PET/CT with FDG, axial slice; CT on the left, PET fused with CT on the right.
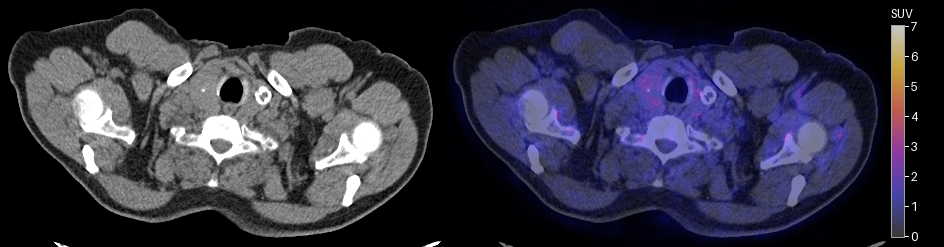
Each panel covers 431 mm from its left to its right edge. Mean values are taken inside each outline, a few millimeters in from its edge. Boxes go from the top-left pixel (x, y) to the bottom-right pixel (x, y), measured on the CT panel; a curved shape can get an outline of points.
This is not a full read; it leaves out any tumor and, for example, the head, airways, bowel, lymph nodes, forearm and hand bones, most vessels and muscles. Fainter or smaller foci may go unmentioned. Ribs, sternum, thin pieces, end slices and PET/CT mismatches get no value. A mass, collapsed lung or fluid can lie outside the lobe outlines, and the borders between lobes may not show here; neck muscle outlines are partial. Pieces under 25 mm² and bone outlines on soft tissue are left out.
Lower neck and top of the chest.
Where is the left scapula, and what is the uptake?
At (315, 132) to (366, 169) and (343, 174) to (360, 205); SUVmean about 1.0.
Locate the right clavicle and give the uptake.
At (167, 63) to (192, 87); SUVmean about 0.7.
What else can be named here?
Right rib: (171, 128) to (184, 135)
Left deep back muscles: (222, 157) to (256, 190); SUVmean about 0.9
Left humerus: (348, 120) to (381, 157); SUVmean about 0.6
Vertebrae (parts of two levels): (205, 116) to (238, 127) and outline (205, 125) (220, 134) (238, 127) (243, 140) (264, 150) (237, 152) (217, 161) (205, 147) (177, 141) (183, 133) (199, 136) and (209, 180) to (216, 186); SUVmean about 1.2
Right thyroid lobe: (209, 87) to (216, 103)
Right deep back muscles: (179, 151) to (208, 181); SUVmean about 0.7
Left rib: (246, 129) to (276, 148)
Right humerus: (73, 88) to (107, 127); SUVmean about 0.7
Right scapula: (83, 107) to (134, 142) and (82, 145) to (97, 172); SUVmean about 1.1
Left clavicle: (267, 71) to (291, 96); SUVmean about 0.8